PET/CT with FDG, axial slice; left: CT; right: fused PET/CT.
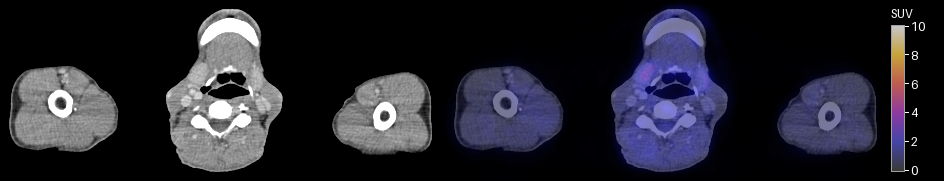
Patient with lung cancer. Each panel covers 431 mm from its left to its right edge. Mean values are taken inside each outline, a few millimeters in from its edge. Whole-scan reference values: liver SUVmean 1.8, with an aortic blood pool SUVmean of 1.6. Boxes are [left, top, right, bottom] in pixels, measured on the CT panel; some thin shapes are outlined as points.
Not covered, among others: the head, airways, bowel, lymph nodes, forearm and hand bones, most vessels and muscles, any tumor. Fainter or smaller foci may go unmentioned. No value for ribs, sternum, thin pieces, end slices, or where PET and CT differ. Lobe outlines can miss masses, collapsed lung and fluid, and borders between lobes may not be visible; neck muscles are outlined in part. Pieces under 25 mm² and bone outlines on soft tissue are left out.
Level of the middle cervical spine.
Anatomy and uptake:
Left humerus: [373, 102, 395, 130]; SUVmean about 0.8
Right humerus: [48, 90, 72, 117]; SUVmean about 0.7
Cervical vertebrae (parts of two levels): [209, 101, 230, 117] and [239, 105, 247, 110] and [229, 114, 247, 127] and [191, 115, 221, 136] and [240, 117, 250, 127]
There is a focus of increased uptake at the level of the middle of the neck, right of the midline, in front of the spine (peak SUV 2.8 in this picture), at [195, 65, 208, 79].